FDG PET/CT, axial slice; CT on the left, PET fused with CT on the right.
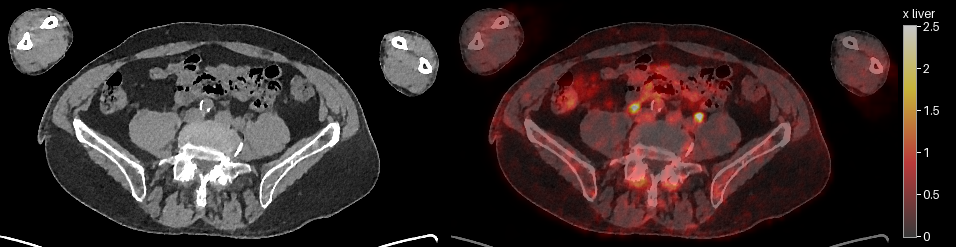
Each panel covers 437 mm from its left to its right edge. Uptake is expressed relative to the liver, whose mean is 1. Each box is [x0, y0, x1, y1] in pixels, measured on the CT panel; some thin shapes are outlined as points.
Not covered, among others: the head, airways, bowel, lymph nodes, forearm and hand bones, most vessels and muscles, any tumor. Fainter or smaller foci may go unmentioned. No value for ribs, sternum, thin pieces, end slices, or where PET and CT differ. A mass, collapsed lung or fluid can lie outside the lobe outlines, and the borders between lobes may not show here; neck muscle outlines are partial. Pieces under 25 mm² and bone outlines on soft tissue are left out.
Level of the iliac crests.
The left iliac artery is at [234, 117, 244, 129]. Right iliac artery: [200, 99, 213, 112]. The left iliac vein is at [215, 111, 233, 124]. Right iliac vein at [186, 108, 201, 121]. The left paraspinal muscles are at [211, 190, 257, 227], about 0.3 x liver. Right paraspinal muscles, [148, 181, 194, 224], about 0.3 x liver. The left gluteus medius is at outline 311,157 318,157 316,164 287,189 277,192 278,184 286,174, about 0.2 x liver. Right gluteus medius, outline 86,147 113,162 124,176 125,186 121,186 110,173 94,163 86,155, about 0.2 x liver. Left psoas muscle [242, 114, 285, 155]: about 0.2 x liver. Right psoas muscle, [131, 111, 177, 152], about 0.2 x liver. The left iliac bone is at outline 332,121 340,124 340,140 305,157 282,175 275,184 268,206 261,208 259,186 264,175 311,143, about 0.5 x liver. The right iliac bone is at outline 74,116 109,146 142,167 146,189 142,203 133,198 126,176 114,161 75,137 72,128, about 0.4 x liver. The vertebrae (parts of two levels) are at outline 187,139 196,146 220,150 230,159 240,149 232,160 248,164 251,171 234,178 219,177 207,181 205,204 199,206 196,204 201,185 198,173 208,175 221,162 190,158 195,171 187,171 179,178 173,178 171,166 163,168 158,165 161,159 177,155 and [181, 172, 192, 178], about 0.5 x liver.
There is also increased uptake at [245, 113, 251, 120] and [180, 105, 187, 110] (brightest of these: peak above the display maximum of 2.5 x liver), outside the named organs.